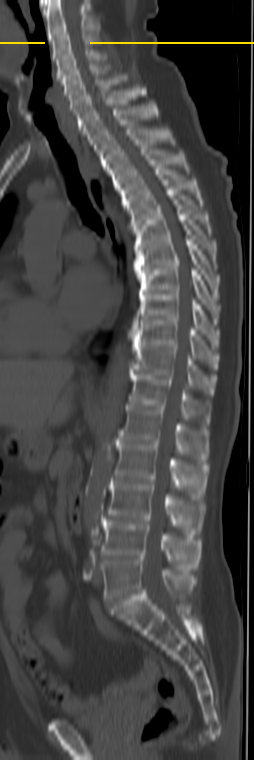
Sagittal CT along the spine; the yellow line, broken over the vertebra, marks the level of the next picture.
The line runs through the body of C3.
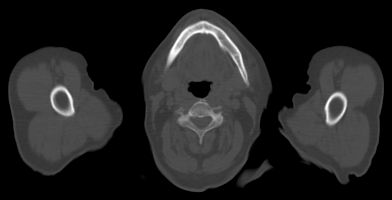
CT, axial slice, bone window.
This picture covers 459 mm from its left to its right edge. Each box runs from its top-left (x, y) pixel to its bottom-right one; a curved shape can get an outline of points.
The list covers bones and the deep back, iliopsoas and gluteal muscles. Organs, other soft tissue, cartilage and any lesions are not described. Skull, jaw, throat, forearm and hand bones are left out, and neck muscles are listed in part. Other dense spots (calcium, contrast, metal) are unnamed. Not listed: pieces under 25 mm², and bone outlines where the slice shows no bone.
C3 at (177, 100) to (222, 142). The left humerus is at (324, 92) to (346, 126). The right humerus is at (50, 85) to (74, 117).